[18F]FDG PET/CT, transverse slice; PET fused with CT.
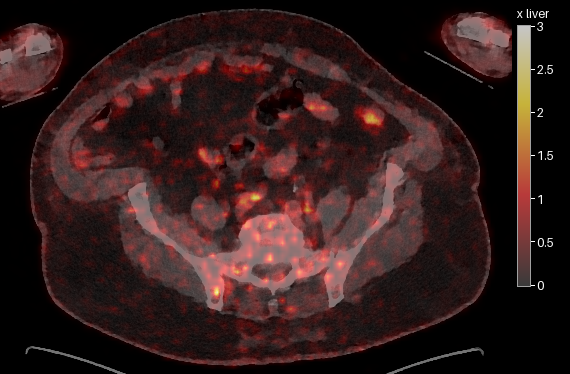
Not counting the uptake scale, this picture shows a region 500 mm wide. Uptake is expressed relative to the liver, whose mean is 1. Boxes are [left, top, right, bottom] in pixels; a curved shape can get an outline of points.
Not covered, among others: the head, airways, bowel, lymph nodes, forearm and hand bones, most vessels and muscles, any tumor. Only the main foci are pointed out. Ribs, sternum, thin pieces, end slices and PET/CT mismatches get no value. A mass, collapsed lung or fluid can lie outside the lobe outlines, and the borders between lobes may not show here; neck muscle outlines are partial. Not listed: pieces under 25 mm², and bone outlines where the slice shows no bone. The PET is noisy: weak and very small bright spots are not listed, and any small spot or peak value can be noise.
Pelvic level.
The left iliac artery is at [293, 184, 309, 192]. Right iliac artery at [238, 190, 263, 202]. Left iliac vein, [283, 200, 305, 226], mean uptake 0.8 times the liver's. The right iliac vein is at [235, 201, 248, 215]. The left deep back muscles are at [281, 284, 323, 317], mean uptake 0.4 times the liver's. Right deep back muscles [229, 287, 267, 319]: mean uptake 0.3 times the liver's. Left gluteus medius, [348, 187, 420, 289], mean uptake 0.2 times the liver's. Right gluteus medius, [121, 224, 203, 296], mean uptake 0.3 times the liver's. Left iliopsoas, [314, 169, 385, 246], mean uptake 0.2 times the liver's. The right iliopsoas is at [151, 198, 225, 254], mean uptake 0.4 times the liver's. The left ilium is at outline 388,162 397,163 403,169 400,181 392,189 392,210 386,222 367,238 355,255 343,281 343,297 330,307 324,275 336,255 352,248 381,213, mean uptake 0.5 times the liver's. The right ilium is at outline 140,180 146,182 146,199 155,224 190,254 206,258 223,280 225,290 220,311 207,305 206,288 189,261 141,224 127,194 130,186, mean uptake 0.6 times the liver's. The sacrum is at [209, 243, 334, 299], mean uptake 0.6 times the liver's. Vertebra, [239, 215, 303, 244], mean uptake 0.7 times the liver's.